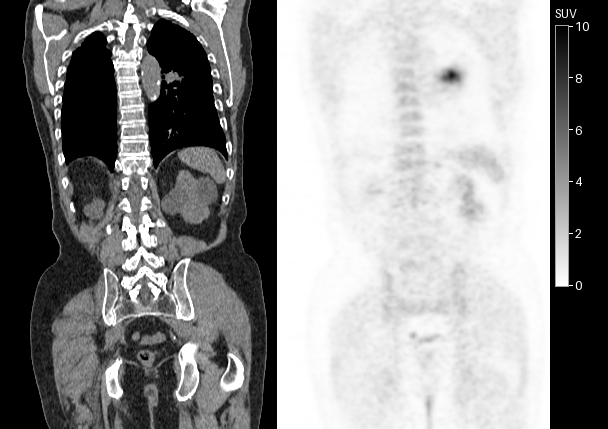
FDG PET/CT, coronal view; CT on the left, PET in inverted gray scale on the right.
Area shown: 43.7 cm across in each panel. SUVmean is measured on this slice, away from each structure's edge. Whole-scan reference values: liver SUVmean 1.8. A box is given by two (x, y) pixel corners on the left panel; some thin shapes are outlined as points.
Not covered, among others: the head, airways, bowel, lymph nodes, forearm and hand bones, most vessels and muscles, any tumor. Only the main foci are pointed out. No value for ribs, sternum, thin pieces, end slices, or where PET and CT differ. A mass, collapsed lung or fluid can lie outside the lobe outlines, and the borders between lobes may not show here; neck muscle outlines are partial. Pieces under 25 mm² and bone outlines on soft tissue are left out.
The plane lies in the back part of the trunk.
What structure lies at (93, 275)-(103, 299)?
Right gluteus medius.
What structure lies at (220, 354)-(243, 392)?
Left femur, SUVmean about 0.5.
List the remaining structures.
Left gluteus medius: (188, 262)-(247, 353); SUVmean about 0.9
Right upper lobe: (67, 32)-(110, 74); SUVmean about 0.4, well below the liver
Left deep back muscles: (156, 238)-(177, 259) and (133, 0)-(151, 16); SUVmean about 0.9
Right gluteus maximus: (53, 288)-(95, 428); SUVmean about 0.8
Right ilium: (102, 268)-(116, 325); SUVmean about 1.7
Left kidney: (168, 170)-(210, 224); SUVmean about 1.9, similar to the liver
Right ribs: (98, 22)-(110, 29) and (73, 30)-(92, 42) and (107, 36)-(113, 40) and (112, 47)-(117, 55) and (62, 51)-(70, 61) and (57, 67)-(64, 76) and (56, 82)-(62, 89) and (53, 96)-(60, 106) and (54, 109)-(59, 119) and (56, 129)-(60, 140) and (58, 154)-(63, 164) and (115, 161)-(120, 169) and (62, 178)-(67, 186) and (70, 202)-(73, 213)
Left psoas: (152, 185)-(156, 198)
Right kidney: (86, 197)-(102, 216)
Left ribs: outline (159, 9) (165, 9) (166, 11) (176, 13) (182, 17) (188, 25) (185, 25) (181, 21) (171, 18) (170, 16) (161, 16) (158, 12) and (147, 24)-(151, 29) and (139, 36)-(144, 44) and (197, 37)-(207, 46) and (137, 49)-(141, 59) and (208, 54)-(215, 63) and (211, 69)-(218, 78) and (213, 84)-(221, 93) and (215, 101)-(222, 111) and (220, 118)-(226, 130) and (227, 142)-(230, 153) and (227, 169)-(232, 179) and (223, 195)-(228, 203)
Vertebrae (parts of 17 levels): (125, 4)-(132, 14) and (145, 7)-(154, 16) and (123, 15)-(138, 23) and (108, 21)-(127, 33) and (134, 22)-(144, 31) and (118, 32)-(124, 48) and (133, 34)-(139, 51) and (115, 51)-(137, 65) and (117, 66)-(137, 80) and (117, 79)-(140, 95) and (119, 94)-(143, 108) and (119, 109)-(144, 123) and (120, 124)-(146, 138) and (118, 141)-(147, 154) and (119, 157)-(149, 173) and (122, 176)-(128, 188) and (140, 176)-(146, 188) and (142, 197)-(150, 209) and (118, 199)-(128, 211) and outline (145, 214) (152, 223) (157, 219) (163, 221) (163, 226) (154, 224) (147, 227) (146, 233) (149, 246) (144, 243) (139, 228) and (122, 215)-(135, 248) and (107, 225)-(110, 233) and (150, 234)-(156, 246) and (122, 238)-(127, 250) and (126, 247)-(157, 269) and (159, 257)-(163, 265) and (122, 264)-(125, 269) and outline (143, 266) (149, 268) (154, 274) (160, 274) (160, 280) (155, 282) (148, 274) (143, 273) (137, 277) (132, 286) (127, 286) (126, 277) (132, 277); SUVmean about 1.8
Right scapula: outline (38, 4) (41, 6) (41, 25) (45, 36) (56, 36) (64, 28) (66, 30) (66, 33) (59, 40) (54, 40) (53, 38) (48, 41) (44, 54) (48, 80) (53, 86) (52, 95) (48, 87) (43, 57) (46, 43) (43, 34) (38, 29) (35, 18) (35, 7); SUVmean about 0.7
Right clavicle: (56, 0)-(63, 1)
Left scapula: outline (191, 0) (211, 0) (225, 6) (220, 25) (229, 64) (231, 81) (230, 106) (227, 104) (227, 99) (230, 95) (230, 77) (217, 24) (205, 12) (193, 10); SUVmean about 1.0
Left gluteus maximus: (232, 330)-(248, 349)
Right lower lobe: (61, 62)-(116, 169); SUVmean about 0.3, well below the liver
Right ischium: (105, 358)-(122, 398); SUVmean about 1.3
Left lower lobe: (148, 71)-(226, 166) and (159, 64)-(166, 70); SUVmean about 0.4, well below the liver
Right psoas: (115, 189)-(116, 194)
Right deep back muscles: (102, 238)-(127, 276) and (107, 0)-(125, 20); SUVmean about 1.0
Left clavicle: (182, 0)-(190, 3)
Aorta: (141, 54)-(160, 102); SUVmean about 1.1, below the liver
Sacrum: (112, 281)-(177, 323); SUVmean about 1.7
Left hip bone: (176, 341)-(198, 400); SUVmean about 1.3
Left upper lobe: (147, 19)-(210, 72); SUVmean about 0.4, well below the liver
Left humerus: (212, 0)-(228, 5)
Left ilium: (173, 257)-(193, 319); SUVmean about 1.8
Spleen: (178, 146)-(226, 183); SUVmean about 1.9, similar to the liver
There is a focus of increased uptake in the left lung field, in or next to the left lower lobe (peak SUV 9.2 in this picture), at (163, 67)-(185, 83).